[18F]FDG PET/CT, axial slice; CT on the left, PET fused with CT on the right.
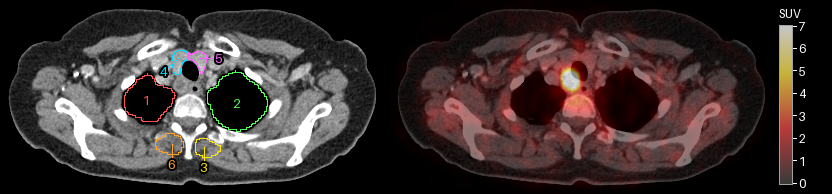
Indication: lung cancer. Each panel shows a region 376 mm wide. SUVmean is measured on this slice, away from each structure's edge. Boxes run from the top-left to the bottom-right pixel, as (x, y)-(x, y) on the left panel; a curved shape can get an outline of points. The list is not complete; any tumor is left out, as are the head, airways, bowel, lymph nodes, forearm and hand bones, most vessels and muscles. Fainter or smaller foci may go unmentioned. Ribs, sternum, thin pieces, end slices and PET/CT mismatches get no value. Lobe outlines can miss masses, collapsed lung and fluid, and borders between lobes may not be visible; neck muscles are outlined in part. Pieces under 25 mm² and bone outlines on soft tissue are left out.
Level of the thoracic inlet.
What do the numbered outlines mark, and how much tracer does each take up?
1: right upper lobe, SUVmean about 0.5
2: left upper lobe, SUVmean about 0.5
3: left deep back muscles, SUVmean about 0.7
4: right thyroid lobe
5: left thyroid lobe
6: right deep back muscles, SUVmean about 0.6
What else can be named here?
Left clavicle: (209, 37)-(240, 56); SUVmean about 0.6
Right clavicle: (137, 40)-(170, 59); SUVmean about 0.7
Left scapula: outline (320, 103) (329, 104) (331, 109) (314, 122) (299, 163) (286, 164) (294, 151) (290, 143) (276, 143) (266, 148) (268, 146) (264, 145) (272, 140) (295, 134) (298, 124); SUVmean about 0.9
Right scapula: outline (60, 98) (70, 100) (92, 120) (93, 128) (98, 127) (109, 135) (93, 133) (86, 137) (93, 158) (82, 155) (74, 137) (72, 118) (56, 109) (55, 102); SUVmean about 1.1
Vertebrae (parts of two levels): (173, 95)-(206, 117) and (172, 124)-(180, 129) and (196, 124)-(206, 131) and (172, 127)-(201, 158) and (208, 132)-(223, 143); SUVmean about 2.6
Right ribs: (122, 76)-(134, 89) and (115, 110)-(126, 120)
Left ribs: (245, 68)-(261, 83) and (268, 101)-(280, 117) and (218, 128)-(254, 140)
A focus of increased uptake lies in the lower neck or upper chest, near the midline, next to the spine and the right thyroid lobe, at (171, 67)-(192, 95); peak over SUV 7, where the scale ends.